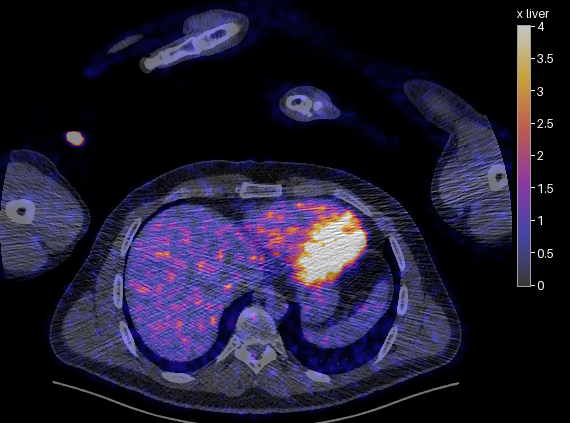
PET/CT with FDG, axial slice; PET fused with CT.
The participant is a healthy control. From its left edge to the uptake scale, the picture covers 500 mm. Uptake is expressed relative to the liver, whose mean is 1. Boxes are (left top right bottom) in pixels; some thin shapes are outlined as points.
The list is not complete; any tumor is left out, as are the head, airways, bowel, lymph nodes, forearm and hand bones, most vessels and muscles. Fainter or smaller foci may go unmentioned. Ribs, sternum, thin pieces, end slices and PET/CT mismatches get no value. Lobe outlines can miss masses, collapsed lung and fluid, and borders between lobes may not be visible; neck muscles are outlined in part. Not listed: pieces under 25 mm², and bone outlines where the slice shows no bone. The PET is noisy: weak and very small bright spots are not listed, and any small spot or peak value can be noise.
Level of the lung bases and upper abdomen.
Liver (124 204 255 359): mean uptake on this slice 1.0 times the whole liver's mean. Left lower lobe outline 393,271 400,273 397,312 380,350 369,361 347,372 324,373 305,366 288,349 279,325 292,302 300,307 298,319 304,338 315,347 329,350 357,342 390,309 394,295: mean uptake 0.4 times the liver's. Right lower lobe at outline 247,293 251,293 251,301 238,311 228,339 217,355 203,366 185,372 156,366 141,352 123,309 125,302 135,333 152,353 169,362 189,362 209,352 218,338 222,314. Right middle lobe: (155 201 180 212). Left upper lobe at (384 241 398 270). The spleen is at outline 379,284 386,284 389,288 386,304 366,332 346,344 318,344 308,338 308,331 334,327 354,316, mean uptake 0.7 times the liver's. Stomach (302 282 338 324): mean uptake 0.8 times the liver's. The myocardium is at (295 211 362 274), over 4 x liver, where the scale ends. Left ventricle (320 222 353 251): over 4 x liver, where the scale ends. Right ventricle (249 200 339 254): mean uptake 1.6 times the liver's. Aorta, (265 293 287 316), mean uptake 0.5 times the liver's. Inferior vena cava (233 265 261 290): mean uptake 0.6 times the liver's. Left deep back muscles (261 363 308 393): mean uptake 0.3 times the liver's. Right deep back muscles (203 362 251 390): mean uptake 0.2 times the liver's. Left humerus (488 164 507 190): mean uptake 0.2 times the liver's. Right humerus, (5 199 34 224), mean uptake 0.2 times the liver's. Sternum at (241 183 282 197). The vertebrae (parts of two levels) are at (240 308 254 321) and (237 348 250 355) and (264 348 274 353) and outline 235,351 240,352 241,356 247,354 248,358 252,360 263,359 268,356 263,354 270,356 272,352 274,352 276,358 255,371 242,359 238,359 235,356. The right ribs are at (121 220 139 256) and (114 275 122 307) and (120 322 137 356) and (216 336 238 361) and (164 372 193 382). Left ribs: (337 189 371 214) and (391 239 404 270) and (397 286 407 315) and (375 328 396 362) and (275 337 286 355) and (306 369 328 381).
Focal uptake beside the right arm, where the CT shows air, at (66 131 83 145): peak over 4 x liver, where the scale ends. Uptake in or beside an arm can be tracer in a vein, in tubing or on the skin.